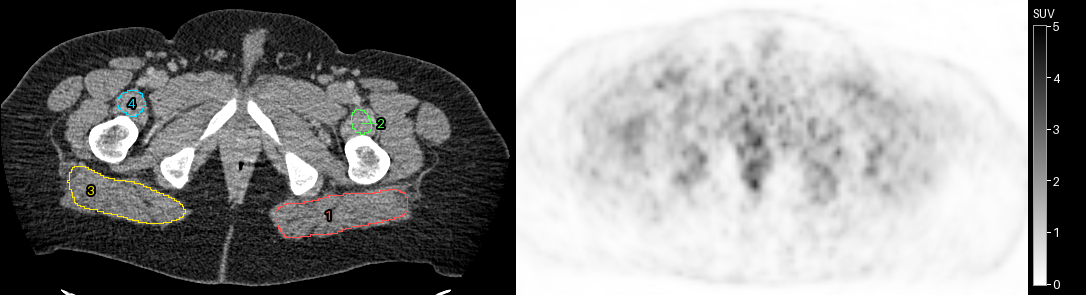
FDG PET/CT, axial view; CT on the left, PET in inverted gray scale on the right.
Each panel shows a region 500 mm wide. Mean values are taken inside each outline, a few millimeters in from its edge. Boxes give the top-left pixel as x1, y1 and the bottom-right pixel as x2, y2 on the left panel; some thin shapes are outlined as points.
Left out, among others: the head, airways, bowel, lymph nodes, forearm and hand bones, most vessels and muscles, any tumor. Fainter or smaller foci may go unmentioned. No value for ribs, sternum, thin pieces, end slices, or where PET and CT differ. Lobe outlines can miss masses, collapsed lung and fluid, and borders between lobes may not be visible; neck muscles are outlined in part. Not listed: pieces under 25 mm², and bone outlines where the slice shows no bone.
The slice passes through the pelvis.
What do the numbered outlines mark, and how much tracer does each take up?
1: left gluteus maximus, SUVmean 0.5
2: left iliopsoas, SUVmean 1.0
3: right gluteus maximus, SUVmean 0.6
4: right iliopsoas, SUVmean 0.9
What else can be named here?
Left ischium and pubic bone: outline 249,99 271,120 283,150 317,171 315,184 309,190 300,194 292,190 284,154 250,115 247,110; SUVmean 1.6
Right ischium: x1=161 y1=148 x2=194 y2=188; SUVmean 1.7
Right pubic bone: outline 232,99 235,100 235,108 231,115 211,135 199,141 212,117; SUVmean 1.8
Left femur: x1=345 y1=135 x2=389 y2=184; SUVmean 1.4
Right femur: x1=89 y1=116 x2=137 y2=162; SUVmean 1.6